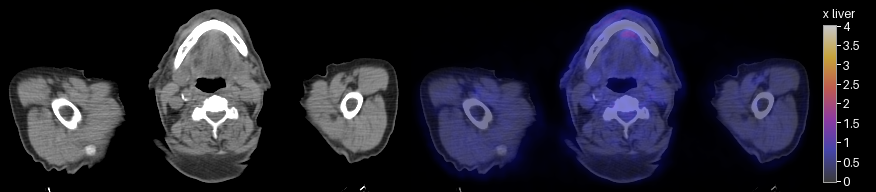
PET/CT with FDG, transverse slice; left: CT; right: fused PET/CT.
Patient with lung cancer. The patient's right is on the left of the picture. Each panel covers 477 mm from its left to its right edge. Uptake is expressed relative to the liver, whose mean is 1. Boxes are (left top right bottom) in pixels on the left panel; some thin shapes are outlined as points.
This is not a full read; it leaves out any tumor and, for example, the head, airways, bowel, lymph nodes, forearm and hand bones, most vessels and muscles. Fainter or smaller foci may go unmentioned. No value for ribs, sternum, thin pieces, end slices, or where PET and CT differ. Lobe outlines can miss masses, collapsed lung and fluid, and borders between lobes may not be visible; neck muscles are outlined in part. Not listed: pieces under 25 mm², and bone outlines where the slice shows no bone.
Level of the middle cervical spine.
Structures:
- Left humerus: (341 92 362 118); mean uptake 0.3 times the liver's
- Right humerus: (52 98 80 128); mean uptake 0.3 times the liver's
- Cervical vertebrae (parts of two levels): (206 95 222 108) and outline 223,99 228,109 235,108 237,117 227,117 222,121 216,127 214,136 213,126 207,120 203,117 196,120 192,115 195,108 201,108 205,101 212,109 216,109